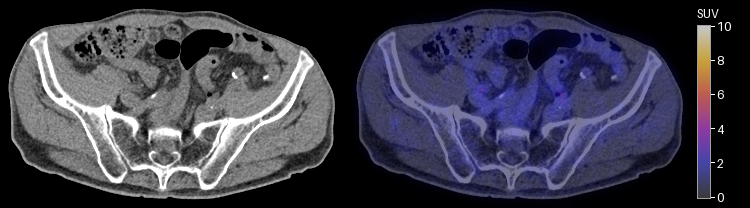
FDG PET/CT, axial view; CT on the left, PET fused with CT on the right.
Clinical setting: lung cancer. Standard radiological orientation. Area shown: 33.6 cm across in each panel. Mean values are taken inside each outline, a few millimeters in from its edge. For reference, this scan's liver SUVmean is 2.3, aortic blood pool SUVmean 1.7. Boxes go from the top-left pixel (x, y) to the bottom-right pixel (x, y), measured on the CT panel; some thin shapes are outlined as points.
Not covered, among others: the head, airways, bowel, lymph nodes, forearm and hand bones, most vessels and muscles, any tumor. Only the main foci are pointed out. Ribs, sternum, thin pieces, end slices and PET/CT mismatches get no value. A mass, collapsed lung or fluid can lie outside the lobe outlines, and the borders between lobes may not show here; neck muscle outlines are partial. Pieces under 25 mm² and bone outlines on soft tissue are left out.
The slice passes through the pelvis.
Structures:
- Left iliac artery: (231, 68) to (242, 78)
- Right iliac artery: (120, 77) to (135, 90) and (148, 94) to (159, 102)
- Left iliac vein: (202, 97) to (222, 116)
- Right iliac vein: (120, 91) to (138, 106)
- Left paraspinal muscles: (171, 176) to (193, 189); mean SUV 0.6
- Right paraspinal muscles: (130, 171) to (156, 187); mean SUV 0.7
- Left gluteus maximus: (225, 160) to (281, 184); mean SUV 0.5
- Right gluteus maximus: (48, 150) to (99, 176); mean SUV 0.6
- Left gluteus medius: outline (319, 87) (326, 91) (327, 109) (321, 133) (315, 141) (299, 149) (280, 150) (242, 163) (237, 161) (251, 140) (290, 127) (301, 119); mean SUV 0.8
- Right gluteus medius: (16, 79) to (88, 152); mean SUV 0.8
- Left gluteus minimus: outline (310, 71) (315, 76) (316, 86) (301, 113) (286, 126) (259, 132) (265, 123) (278, 119) (293, 106); mean SUV 0.8
- Right gluteus minimus: outline (31, 56) (35, 59) (41, 86) (68, 115) (63, 115) (40, 101) (29, 79) (28, 62); mean SUV 1.0
- Left iliopsoas muscle: (222, 62) to (295, 116); mean SUV 0.8
- Right iliopsoas muscle: (53, 54) to (119, 104); mean SUV 0.8
- Left iliac bone: outline (302, 51) (313, 62) (289, 109) (257, 127) (215, 186) (202, 189) (197, 174) (213, 156) (226, 120) (250, 116) (272, 103) (287, 86); mean SUV 1.0
- Right iliac bone: outline (40, 33) (47, 33) (48, 55) (59, 84) (86, 105) (104, 105) (107, 133) (121, 160) (119, 170) (124, 173) (118, 183) (111, 181) (100, 167) (82, 120) (46, 92) (39, 62) (31, 46) (31, 40); mean SUV 0.9
- Sacrum: (106, 111) to (224, 187); mean SUV 0.9